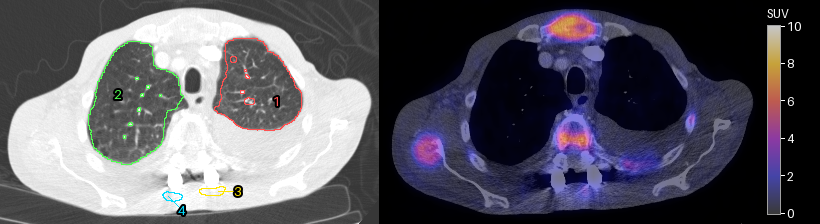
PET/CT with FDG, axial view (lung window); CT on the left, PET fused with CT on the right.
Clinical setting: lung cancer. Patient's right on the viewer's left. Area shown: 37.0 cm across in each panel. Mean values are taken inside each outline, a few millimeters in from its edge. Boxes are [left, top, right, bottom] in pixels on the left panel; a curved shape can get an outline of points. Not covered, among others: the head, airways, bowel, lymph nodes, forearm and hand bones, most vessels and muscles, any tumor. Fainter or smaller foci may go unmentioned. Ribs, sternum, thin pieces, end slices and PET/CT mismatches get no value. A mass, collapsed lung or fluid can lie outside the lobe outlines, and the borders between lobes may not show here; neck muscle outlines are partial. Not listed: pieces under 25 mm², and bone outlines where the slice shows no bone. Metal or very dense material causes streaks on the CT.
Chest.
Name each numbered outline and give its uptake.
1: upper lobe of the left lung, mean SUV 0.3
2: upper lobe of the right lung, mean SUV 0.3
3: left paraspinal muscles
4: right paraspinal muscles
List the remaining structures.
Left scapula: outline 335,118 345,120 346,125 332,133 329,148 305,170 302,177 304,187 299,189 284,185 272,194 270,188 273,184 298,173 327,147 330,124
Right scapula: outline 55,139 60,147 62,161 68,169 77,176 90,180 102,190 123,198 124,206 114,203 102,205 101,198 92,185 76,179 61,165 52,150 52,141
Sternum: [156, 13, 220, 40]
Vertebra: [174, 118, 206, 157] and [171, 155, 183, 162]; overlapped by the focus
Right ribs: [134, 28, 144, 37] and [82, 91, 92, 107] and [79, 121, 86, 141] and [87, 154, 103, 171]
Left ribs: [227, 25, 246, 37] and [290, 68, 304, 88] and [302, 115, 310, 131] and [278, 146, 298, 165] and [212, 151, 243, 170]
There is a focus of increased uptake at the edge of the sternum (SUV up to 7.6 here), at [164, 12, 211, 41]. A focus of increased uptake lies at the edge of the spine, at [172, 130, 209, 152]; SUV up to 7.0 here. A focus of increased uptake lies at the level of the chest, 14 cm right of the midline, next to the right scapula, at [30, 134, 57, 166]; SUV up to 5.1 here. A focus of increased uptake lies in the chest, left of the midline, next to a left rib, at [239, 159, 261, 169]; SUV up to 3.5 here. Focal uptake in the left paraspinal muscles, at [199, 187, 203, 193]: SUV up to 2.7 here. Uptake next to a vertebra can come from degenerative change or muscle, though infection, inflammation or a tumor can look alike.